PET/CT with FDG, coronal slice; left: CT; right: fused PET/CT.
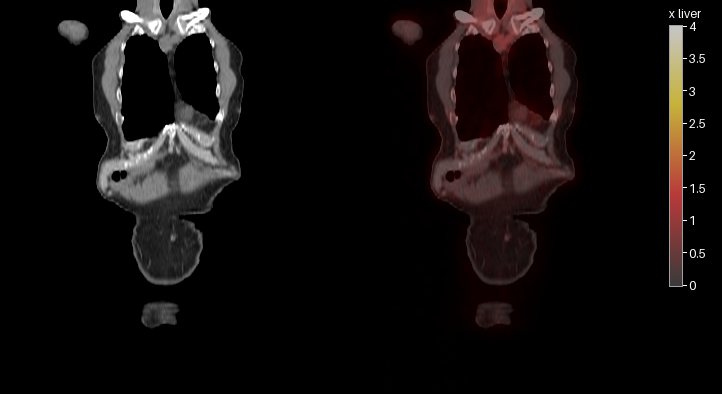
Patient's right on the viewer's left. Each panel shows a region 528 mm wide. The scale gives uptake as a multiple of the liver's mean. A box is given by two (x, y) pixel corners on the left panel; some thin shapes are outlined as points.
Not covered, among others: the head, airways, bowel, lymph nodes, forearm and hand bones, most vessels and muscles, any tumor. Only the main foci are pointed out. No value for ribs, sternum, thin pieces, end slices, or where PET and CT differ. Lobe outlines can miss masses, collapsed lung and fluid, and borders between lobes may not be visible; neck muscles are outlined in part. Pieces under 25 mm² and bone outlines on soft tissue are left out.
The plane lies in the front part of the trunk.
Anatomy and uptake:
Right middle lobe: (122, 100)-(173, 140); mean uptake 0.2 times the liver's
Left upper lobe: (175, 34)-(218, 118); mean uptake 0.2 times the liver's
Right upper lobe: (122, 34)-(173, 102); mean uptake 0.2 times the liver's
Left thyroid lobe: (169, 0)-(179, 21)
Right thyroid lobe: (153, 0)-(162, 18)
Left clavicle: (177, 9)-(207, 33); mean uptake 0.5 times the liver's
Right clavicle: (122, 13)-(140, 21) and (148, 19)-(160, 33)
Sternum: (166, 125)-(176, 137)
Right ribs: (133, 28)-(142, 33) and (122, 44)-(124, 49) and (120, 69)-(121, 77) and (117, 91)-(121, 99) and (116, 113)-(124, 121)
Left ribs: (195, 25)-(204, 30) and (210, 41)-(213, 46) and (214, 63)-(217, 71) and (216, 84)-(219, 96) and (218, 109)-(223, 121)